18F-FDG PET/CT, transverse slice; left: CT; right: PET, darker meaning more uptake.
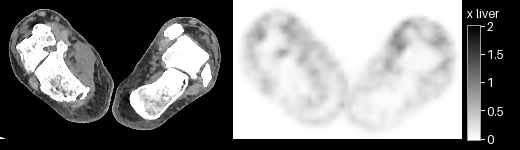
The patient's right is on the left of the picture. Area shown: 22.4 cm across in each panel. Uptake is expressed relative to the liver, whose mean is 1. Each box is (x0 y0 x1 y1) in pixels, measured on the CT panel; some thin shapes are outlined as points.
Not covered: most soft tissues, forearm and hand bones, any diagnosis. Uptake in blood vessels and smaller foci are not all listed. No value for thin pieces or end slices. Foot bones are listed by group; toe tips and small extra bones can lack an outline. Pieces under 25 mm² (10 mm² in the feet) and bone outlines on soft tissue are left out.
Ankle or foot level.
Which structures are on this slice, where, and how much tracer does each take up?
[{"structure": "left fibula", "location": "(199 60 211 86)"}, {"structure": "left tibia", "location": "(165 24 185 42)"}, {"structure": "left tarsal bones", "location": "(129 35 208 119)", "uptake": "mean uptake 0.1 times the liver's"}, {"structure": "right tarsal bones", "location": "(17 24 90 102)", "uptake": "mean uptake 0.1 times the liver's"}]
A focus of increased uptake lies in the left ankle or foot, next to the left tarsal bones, at (160 34 170 50); peak uptake 1.0 times the liver's mean. Blood vessels and other physiologic uptake can look like this, as can disease.